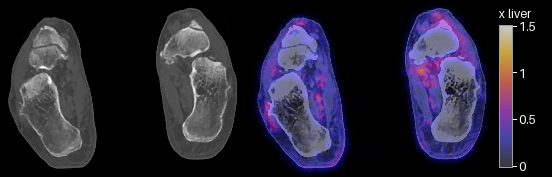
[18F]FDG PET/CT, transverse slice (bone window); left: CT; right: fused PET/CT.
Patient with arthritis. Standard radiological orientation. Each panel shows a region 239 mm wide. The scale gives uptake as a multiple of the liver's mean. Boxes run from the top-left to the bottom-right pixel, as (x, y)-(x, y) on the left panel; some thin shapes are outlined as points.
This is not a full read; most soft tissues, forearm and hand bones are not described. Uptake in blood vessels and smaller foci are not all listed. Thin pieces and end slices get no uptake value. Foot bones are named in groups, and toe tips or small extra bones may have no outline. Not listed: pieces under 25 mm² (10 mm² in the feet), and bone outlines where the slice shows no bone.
The slice passes through the ankles or feet.
The left tarsal bones are at (162, 17)-(229, 140), mean uptake 0.1 times the liver's. The right tarsal bones are at (19, 24)-(81, 157), mean uptake 0.1 times the liver's.